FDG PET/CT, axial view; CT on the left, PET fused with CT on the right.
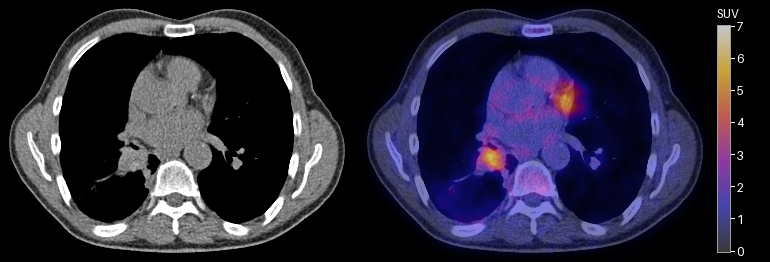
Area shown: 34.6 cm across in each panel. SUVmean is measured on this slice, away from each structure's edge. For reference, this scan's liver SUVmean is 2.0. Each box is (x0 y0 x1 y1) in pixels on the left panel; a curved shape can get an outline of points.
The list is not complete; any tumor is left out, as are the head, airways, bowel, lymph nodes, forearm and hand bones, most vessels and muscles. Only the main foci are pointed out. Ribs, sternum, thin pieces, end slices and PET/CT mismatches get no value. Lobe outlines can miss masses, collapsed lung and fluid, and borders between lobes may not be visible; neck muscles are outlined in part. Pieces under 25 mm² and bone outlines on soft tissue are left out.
Thoracic level.
Structures:
- Left lower lobe: (197 122 292 221); SUVmean about 0.5, well below the liver
- Right lower lobe: outline 151,156 158,159 158,164 147,179 138,181 138,187 147,194 132,214 105,223 89,217 77,206 71,193 79,199 89,198 104,203 114,192 120,194 130,185 135,185 139,174 146,171 and outline 62,147 72,153 78,164 76,167 83,171 110,158 116,160 116,164 102,175 93,174 68,184 60,160; SUVmean about 1.2, below the liver
- Right middle lobe: (60 82 132 170); SUVmean about 0.5, well below the liver
- Left upper lobe: (163 33 292 141); SUVmean about 0.5, well below the liver
- Right upper lobe: (65 33 167 95); SUVmean about 0.3, well below the liver
- Left atrium: (145 110 201 149); SUVmean about 1.5, below the liver
- Right atrium: (130 75 142 104)
- Aorta: (137 82 179 112) and (183 142 212 170); SUVmean about 1.6, below the liver
- Junction of the right ventricular outflow tract and the main pulmonary artery: (163 56 201 89); SUVmean about 1.6, below the liver
- Left deep back muscles: (182 216 219 238); SUVmean about 0.9
- Right deep back muscles: (133 216 170 238); SUVmean about 1.0
- Left scapula: outline 317,144 321,146 320,157 310,167 302,189 292,196 303,180 305,165 312,156
- Right scapula: (27 133 50 179)
- Sternum: (165 24 194 36)
- Vertebrae (parts of two levels): (156 161 195 195) and (148 204 201 218) and (173 219 178 232); SUVmean about 2.0
- Right ribs: (68 39 96 67) and (54 98 61 115) and (53 135 59 154) and (57 178 70 206) and (96 222 126 235)
- Left ribs: (280 65 292 90) and (293 115 299 135) and (288 156 296 177) and (193 190 203 208) and (262 198 281 224) and (223 221 245 234)
There is a focus of increased uptake in the chest, right of the midline, next to the right lower lobe (peak SUV 6.2 in this picture), at (120 144 148 171).